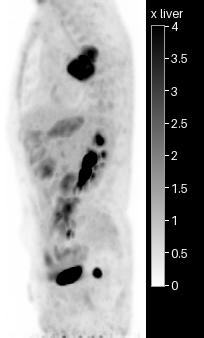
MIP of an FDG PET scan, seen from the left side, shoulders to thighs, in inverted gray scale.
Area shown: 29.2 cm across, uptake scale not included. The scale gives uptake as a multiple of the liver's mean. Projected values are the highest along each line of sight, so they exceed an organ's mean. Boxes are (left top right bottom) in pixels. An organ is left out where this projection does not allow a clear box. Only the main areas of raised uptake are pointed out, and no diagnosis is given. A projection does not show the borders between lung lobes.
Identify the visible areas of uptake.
Stomach (27 114 88 150): peak uptake 2.6 times the liver's mean. The urinary bladder is at (46 264 82 285), peak above 4 times the liver's mean, the top of the scale. Kidney region (69 122 113 195): peak above 4 times the liver's mean, the top of the scale.
An area of increased uptake lies at the level of the chest, covering (65 45 98 83); peak above 4 times the liver's mean, the top of the scale. There is a focus of increased uptake at the level of the lower neck (peak uptake 1.9 times the liver's mean), at (36 0 45 5).
Further increased uptake at (53 197 78 228), (91 267 102 278), (44 254 51 265), (59 222 65 235) and (65 227 72 238) (brightest of these: peak above 4 times the liver's mean, the top of the scale) lies outside the named organs, though on this projection it may overlap them. There is also increased uptake at (40 160 53 178) on this projection (peak uptake 3.1 times the liver's mean).